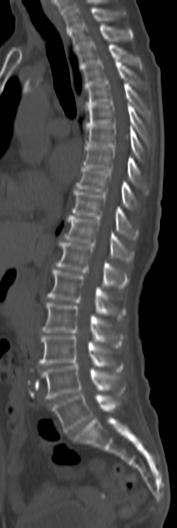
CT, side view through the middle of the spine, bone window.
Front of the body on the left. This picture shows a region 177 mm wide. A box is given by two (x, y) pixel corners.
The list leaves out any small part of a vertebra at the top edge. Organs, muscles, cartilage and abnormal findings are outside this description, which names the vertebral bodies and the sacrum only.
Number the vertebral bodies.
The C7 vertebra is at (58, 0)-(72, 10) (cut by the top edge). T1 at (65, 12)-(82, 29). T2: (70, 29)-(89, 46). T3 at (77, 47)-(97, 65). T4: (84, 63)-(103, 83). The T5 vertebra is at (88, 84)-(109, 104). T6 at (89, 105)-(113, 124). T7: (89, 126)-(115, 146). T8: (86, 148)-(113, 169). T9: (80, 171)-(109, 191). T10 at (75, 192)-(105, 215). The T11 vertebra is at (67, 219)-(98, 242). T12: (61, 244)-(91, 269). The L1 vertebra is at (53, 271)-(82, 299). L2 at (47, 304)-(77, 332). L3: (44, 336)-(76, 362). L4: (46, 366)-(79, 395). The L5 vertebra is at (54, 396)-(90, 427). Sacrum and coccyx at (72, 417)-(163, 500).